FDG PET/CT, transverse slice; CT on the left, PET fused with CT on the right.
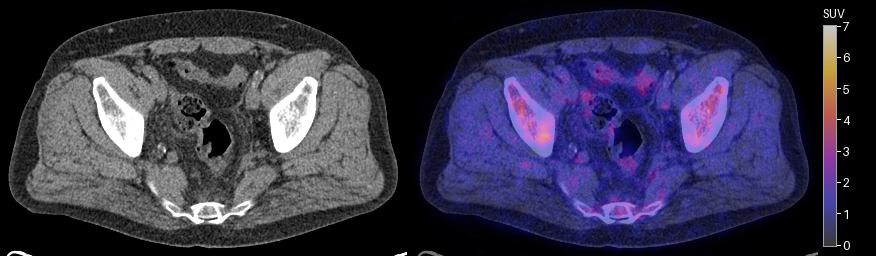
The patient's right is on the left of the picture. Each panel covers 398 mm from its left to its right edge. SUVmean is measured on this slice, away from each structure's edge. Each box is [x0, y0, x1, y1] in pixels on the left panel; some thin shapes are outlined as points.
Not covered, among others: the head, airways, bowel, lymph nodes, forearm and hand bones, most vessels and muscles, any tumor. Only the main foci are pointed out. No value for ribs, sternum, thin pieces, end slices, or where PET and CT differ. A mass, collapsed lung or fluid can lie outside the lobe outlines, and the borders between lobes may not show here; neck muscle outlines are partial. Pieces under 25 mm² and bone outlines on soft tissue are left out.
The slice passes through the pelvis.
Left external iliac artery at [253, 70, 264, 84]. Right external iliac artery: [142, 65, 156, 78]. Left external iliac vein: [245, 82, 259, 109]. Right external iliac vein at [153, 78, 166, 100]. Left gluteus maximus, [248, 168, 379, 223], SUVmean 0.8. The right gluteus maximus is at [31, 165, 167, 226], SUVmean 0.8. Left gluteus medius, [290, 79, 372, 178], SUVmean 1.2. The right gluteus medius is at [40, 90, 107, 172], SUVmean 1.4. Left gluteus minimus, [304, 76, 333, 147], SUVmean 1.4. The right gluteus minimus is at outline 79,79 87,84 96,121 119,152 99,146 83,129 73,101 73,85, SUVmean 1.5. Left iliopsoas, [262, 53, 321, 104], SUVmean 1.3. Right iliopsoas, [86, 61, 150, 111], SUVmean 1.3. The left ilium is at [270, 76, 316, 152], SUVmean 2.5. The right ilium is at [93, 78, 142, 157], SUVmean 2.6. Sacrum [163, 199, 252, 223]: SUVmean 2.0.